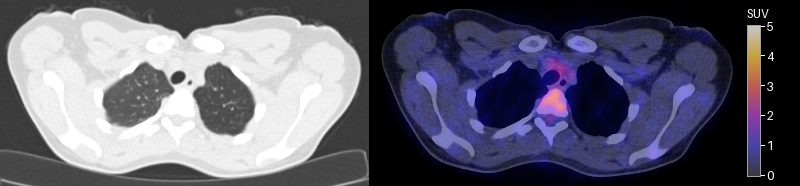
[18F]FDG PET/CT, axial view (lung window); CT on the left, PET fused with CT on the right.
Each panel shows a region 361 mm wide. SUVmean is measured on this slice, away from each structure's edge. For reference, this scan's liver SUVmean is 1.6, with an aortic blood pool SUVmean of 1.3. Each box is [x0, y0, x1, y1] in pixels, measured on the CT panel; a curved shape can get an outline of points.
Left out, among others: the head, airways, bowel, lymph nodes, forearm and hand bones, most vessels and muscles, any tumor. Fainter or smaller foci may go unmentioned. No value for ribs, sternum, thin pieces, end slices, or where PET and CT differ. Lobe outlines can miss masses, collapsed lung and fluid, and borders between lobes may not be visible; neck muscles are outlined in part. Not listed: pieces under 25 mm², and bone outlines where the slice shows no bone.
Thoracic level.
Structures:
Left upper lobe: [194, 62, 254, 135]; SUVmean about 0.3, well below the liver
Right upper lobe: [103, 62, 173, 126]; SUVmean about 0.4, well below the liver
Left deep back muscles: [182, 131, 210, 152]; SUVmean about 0.6
Right deep back muscles: [143, 130, 173, 150]; SUVmean about 0.6
Left clavicle: [194, 36, 222, 51]; SUVmean about 0.9
Right clavicle: [146, 36, 173, 52]; SUVmean about 0.7
Left scapula: outline 315,84 320,86 320,91 305,105 286,139 285,147 289,153 258,163 258,155 275,147 287,133 297,118 302,93; SUVmean about 1.1
Right scapula: outline 47,72 61,80 63,106 72,126 98,146 99,155 84,144 71,147 60,139 67,133 68,125 56,91 44,80; SUVmean about 0.8
Vertebrae (parts of two levels): [164, 90, 194, 115] and [161, 118, 169, 123] and [164, 123, 194, 142] and [146, 126, 157, 134]; SUVmean about 2.5
Right ribs: [120, 60, 138, 77] and [95, 91, 102, 106] and [123, 109, 163, 137] and [97, 121, 110, 132]
Left ribs: [231, 66, 248, 84] and [256, 105, 264, 120] and [234, 134, 250, 143]